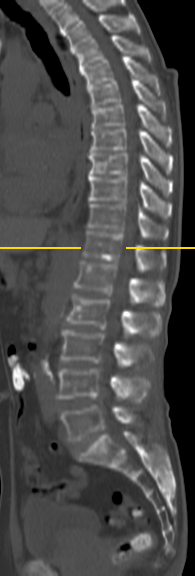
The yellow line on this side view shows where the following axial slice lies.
Level: T12.
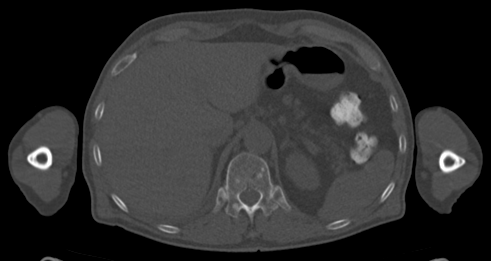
Axial CT, bone window.
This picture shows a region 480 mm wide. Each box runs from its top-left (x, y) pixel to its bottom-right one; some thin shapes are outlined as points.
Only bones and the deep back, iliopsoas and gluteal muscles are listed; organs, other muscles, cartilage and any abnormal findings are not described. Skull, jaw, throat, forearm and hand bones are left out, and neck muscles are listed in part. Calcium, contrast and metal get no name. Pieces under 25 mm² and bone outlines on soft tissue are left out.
| Structure | Location |
|---|---|
| T12 vertebra | (225, 152) to (276, 220) |
| left 8th rib | (389, 95) to (397, 109) |
| left 9th rib | (400, 133) to (405, 151) |
| left 10th rib | (381, 182) to (394, 202) |
| left 11th rib | (327, 219) to (349, 228) |
| left 12th rib | (275, 188) to (290, 209) |
| right 7th rib | (112, 52) to (135, 74) |
| right 8th rib | (95, 101) to (103, 117) |
| right 9th rib | (93, 144) to (100, 165) |
| right 10th rib | (112, 193) to (126, 211) |
| right 11th rib | (156, 224) to (179, 232) |
| right 12th rib | (215, 193) to (225, 210) |
| left humerus | (439, 149) to (464, 173) |
| right humerus | (27, 145) to (52, 170) |
| left deep back muscles | (256, 213) to (317, 238) |
| right deep back muscles | (192, 215) to (246, 240) |